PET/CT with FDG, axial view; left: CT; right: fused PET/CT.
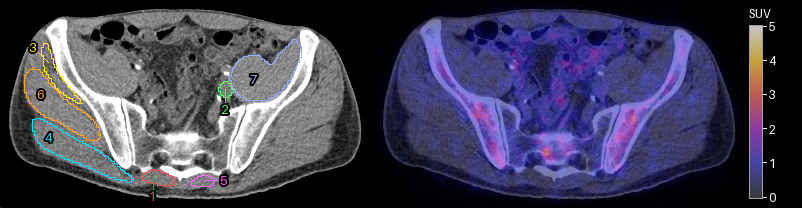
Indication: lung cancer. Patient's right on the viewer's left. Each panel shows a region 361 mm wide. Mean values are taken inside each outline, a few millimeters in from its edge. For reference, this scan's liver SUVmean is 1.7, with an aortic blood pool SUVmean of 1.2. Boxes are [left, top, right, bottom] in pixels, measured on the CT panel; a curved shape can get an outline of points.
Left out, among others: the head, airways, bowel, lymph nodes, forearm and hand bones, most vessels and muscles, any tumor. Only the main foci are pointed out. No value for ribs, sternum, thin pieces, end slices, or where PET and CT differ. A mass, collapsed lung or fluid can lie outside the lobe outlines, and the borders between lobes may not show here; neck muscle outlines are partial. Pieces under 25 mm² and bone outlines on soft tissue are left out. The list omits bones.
The slice passes through the pelvis.
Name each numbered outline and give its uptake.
1: right deep back muscles, SUVmean about 0.4
2: left iliac vein
3: right gluteus minimus, SUVmean about 0.7
4: right gluteus maximus, SUVmean about 0.5
5: left deep back muscles
6: right gluteus medius, SUVmean about 0.5
7: left iliopsoas, SUVmean about 0.6
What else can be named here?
Left iliac artery: [221, 66, 231, 74]
Right iliac artery: [134, 61, 142, 69]
Right iliac vein: [137, 72, 148, 86]
Left gluteus maximus: outline 323,127 330,130 330,143 321,154 272,172 257,182 241,185 241,176 265,153 294,146; SUVmean about 0.5
Left gluteus medius: outline 328,59 336,66 341,83 337,108 321,122 263,148 261,143 266,133 278,119 320,86; SUVmean about 0.6
Left gluteus minimus: outline 317,58 321,67 321,77 317,81 316,88 302,102 286,108 309,82 317,65
Right iliopsoas: [69, 38, 134, 94]; SUVmean about 0.6